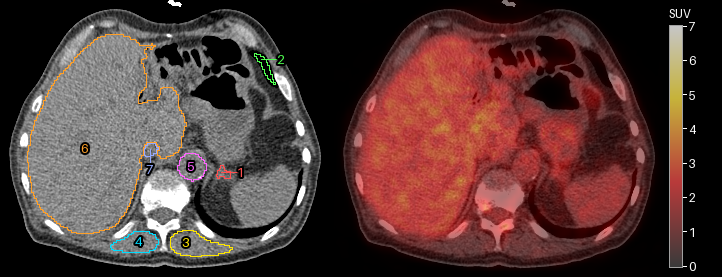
PET/CT with FDG, transverse slice; CT on the left, PET fused with CT on the right.
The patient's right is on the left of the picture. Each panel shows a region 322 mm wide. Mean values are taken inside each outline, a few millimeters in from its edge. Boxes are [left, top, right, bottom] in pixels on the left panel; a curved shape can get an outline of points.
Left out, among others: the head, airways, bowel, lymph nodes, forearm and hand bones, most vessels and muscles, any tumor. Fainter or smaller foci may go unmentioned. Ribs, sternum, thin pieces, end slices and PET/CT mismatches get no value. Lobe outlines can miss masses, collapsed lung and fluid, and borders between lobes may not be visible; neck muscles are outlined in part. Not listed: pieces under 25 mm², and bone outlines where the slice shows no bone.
Lower chest and upper abdomen.
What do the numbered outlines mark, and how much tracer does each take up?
1: left adrenal gland
2: left upper lobe
3: left deep back muscles, SUVmean 1.0
4: right deep back muscles, SUVmean 0.9
5: aorta, SUVmean 2.1
6: liver, SUVmean 2.7
7: inferior vena cava
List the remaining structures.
Left lower lobe: outline 196,202 214,224 228,230 258,230 276,223 256,235 220,235 205,223
Spleen: [230, 163, 296, 227]; SUVmean 1.8
Stomach: [185, 71, 253, 161]; SUVmean 1.2
Vertebra: [142, 187, 189, 210] and outline 150,219 160,225 167,224 170,220 176,220 178,227 168,230 166,233 166,250 160,250 162,247 160,234 155,229 148,227 148,220; SUVmean 2.0
Right ribs: [33, 96, 41, 110] and [20, 133, 27, 146] and [22, 173, 27, 192] and [45, 220, 62, 233] and [114, 222, 132, 236]
Left ribs: [274, 73, 290, 98] and [296, 120, 303, 133] and [304, 148, 309, 161] and [297, 185, 304, 204] and [196, 222, 213, 236] and [262, 227, 278, 239]